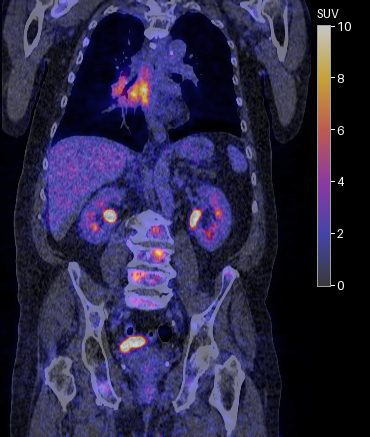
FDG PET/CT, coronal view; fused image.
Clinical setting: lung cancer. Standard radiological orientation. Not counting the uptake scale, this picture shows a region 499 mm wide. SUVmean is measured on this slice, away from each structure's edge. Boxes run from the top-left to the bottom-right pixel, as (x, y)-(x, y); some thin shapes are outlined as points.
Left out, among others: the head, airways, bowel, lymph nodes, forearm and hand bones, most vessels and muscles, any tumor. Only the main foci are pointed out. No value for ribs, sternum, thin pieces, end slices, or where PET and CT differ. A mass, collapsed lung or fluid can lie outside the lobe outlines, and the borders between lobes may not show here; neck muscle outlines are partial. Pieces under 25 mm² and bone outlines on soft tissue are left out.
The plane lies in the middle of the trunk.
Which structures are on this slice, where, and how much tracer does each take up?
| Structure | Location | Uptake |
|---|---|---|
| left adrenal gland | (173, 169)-(185, 187) | - |
| right adrenal gland | (124, 169)-(134, 179) | - |
| urinary bladder | (124, 341)-(141, 350) and (144, 347)-(156, 353) | peak above SUV 10, the top of the scale |
| left kidney | (194, 186)-(231, 250) | SUVmean 2.7, similar to the liver |
| right kidney | (80, 188)-(125, 243) | SUVmean 2.7, similar to the liver |
| liver | (48, 135)-(128, 239) | SUVmean 2.4 |
| left lower lobe | (169, 84)-(240, 140) | SUVmean 0.4, well below the liver |
| right lower lobe | (52, 79)-(146, 149) | SUVmean 0.6, well below the liver |
| right middle lobe | (75, 77)-(109, 85) | - |
| left upper lobe | (171, 13)-(234, 93) | SUVmean 0.4, well below the liver |
| right upper lobe | (76, 13)-(142, 78) | SUVmean 0.6, well below the liver |
| pancreas | (206, 171)-(215, 177) | - |
| spleen | (227, 144)-(246, 172) | SUVmean 1.9, below the liver |
| stomach | (173, 135)-(213, 160) | SUVmean 1.9, below the liver |
| left atrium | (147, 98)-(156, 106) | - |
| aorta | (153, 154)-(174, 215) and (167, 39)-(185, 65) | SUVmean 1.8, below the liver |
| left iliac vein | (176, 308)-(181, 318) | - |
| inferior vena cava | (127, 156)-(134, 168) | - |
| portal and splenic vein | (193, 169)-(203, 173) | - |
| pulmonary artery | (174, 64)-(194, 78) | SUVmean 1.8, below the liver |
| left gluteus medius | (230, 279)-(252, 348) | SUVmean 0.6 |
| right gluteus medius | (39, 272)-(72, 361) | SUVmean 0.6 |
| left gluteus minimus | (214, 298)-(231, 352) | SUVmean 0.7 |
| right gluteus minimus | (65, 304)-(84, 355) | SUVmean 0.7 |
| left iliopsoas | (173, 231)-(221, 314) | SUVmean 0.7 |
| right psoas | (101, 221)-(128, 282) | SUVmean 0.9 |
| right iliopsoas | (82, 276)-(107, 303) | SUVmean 0.7 |
| left ilium, acetabulum and ischium | outline (224, 266) (231, 266) (234, 270) (237, 270) (238, 275) (229, 287) (228, 292) (224, 294) (211, 326) (211, 335) (218, 352) (210, 358) (209, 365) (198, 377) (193, 400) (187, 408) (175, 412) (172, 401) (177, 397) (182, 387) (183, 364) (191, 333) (191, 319) (193, 315) (207, 308) (217, 297) (222, 288) (222, 270) | SUVmean 1.2 |
| right ilium, acetabulum and ischium | outline (70, 261) (75, 261) (78, 264) (78, 282) (82, 292) (96, 306) (102, 304) (104, 318) (99, 338) (106, 358) (109, 383) (115, 395) (120, 398) (117, 408) (107, 406) (102, 402) (97, 404) (97, 398) (91, 385) (91, 373) (82, 361) (81, 343) (85, 335) (86, 321) (84, 308) (67, 269) | SUVmean 1.1 |
| sacrum | (124, 291)-(170, 308) | SUVmean 2.2 away from the focus |
| left femur | (200, 353)-(243, 436) | SUVmean 0.7 |
| right femur | (44, 356)-(75, 410) | SUVmean 0.5 |
| left humerus | (261, 0)-(287, 61) | SUVmean 0.5 |
| right humerus | (23, 0)-(53, 55) | SUVmean 0.4 |
| left scapula | (240, 0)-(263, 22) | SUVmean 1.3 |
| right scapula | (51, 0)-(80, 18) | SUVmean 1.8 |
| vertebrae (parts of 7 levels) | (147, 0)-(181, 16) and (146, 17)-(169, 33) and (149, 32)-(165, 37) and (140, 210)-(160, 218) and (136, 218)-(139, 222) and (132, 219)-(172, 243) and (126, 240)-(173, 273) and (126, 270)-(174, 292) | SUVmean 1.8 away from the foci |
| right ribs | (104, 6)-(115, 14) and (89, 21)-(95, 29) and (82, 38)-(88, 46) and (76, 53)-(81, 63) and (68, 73)-(73, 82) and (61, 96)-(65, 108) and (51, 124)-(55, 136) and (43, 158)-(47, 168) and (40, 189)-(44, 200) | - |
| left ribs | (186, 2)-(199, 10) and (212, 21)-(222, 27) and (228, 41)-(232, 48) and (230, 58)-(235, 67) and (232, 77)-(236, 83) and (236, 98)-(241, 106) and (240, 120)-(246, 130) and (246, 146)-(250, 157) and (251, 173)-(255, 183) and (252, 201)-(257, 211) | - |
Increased uptake in or close to the left kidney lies at (189, 208)-(202, 230), (204, 223)-(215, 239) and (214, 208)-(221, 218); highest among them: peak above SUV 10, the top of the scale. On PET there is increased uptake at (88, 212)-(93, 217), (90, 223)-(98, 232) and (102, 208)-(116, 222), in or next to the right kidney (brightest of these: peak above SUV 10, the top of the scale).
An area of increased uptake lies in the chest, right of the midline, next to the right lower lobe, covering (112, 66)-(150, 106); peak SUV 9.8 in this picture. Focal uptake in the spine, at (152, 248)-(164, 262): peak SUV 9.0 in this picture. A focus of increased uptake lies in the spine, at (131, 270)-(146, 280); peak SUV 7.0 in this picture. A focus of increased uptake lies in the spine, at (151, 227)-(159, 233); peak SUV 6.1 in this picture. Focal uptake in the sacrum, at (151, 304)-(154, 307): peak SUV 4.9 in this picture.